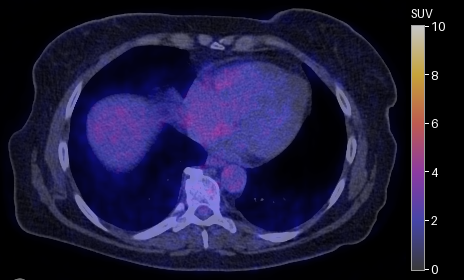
FDG PET/CT, axial slice; fused image.
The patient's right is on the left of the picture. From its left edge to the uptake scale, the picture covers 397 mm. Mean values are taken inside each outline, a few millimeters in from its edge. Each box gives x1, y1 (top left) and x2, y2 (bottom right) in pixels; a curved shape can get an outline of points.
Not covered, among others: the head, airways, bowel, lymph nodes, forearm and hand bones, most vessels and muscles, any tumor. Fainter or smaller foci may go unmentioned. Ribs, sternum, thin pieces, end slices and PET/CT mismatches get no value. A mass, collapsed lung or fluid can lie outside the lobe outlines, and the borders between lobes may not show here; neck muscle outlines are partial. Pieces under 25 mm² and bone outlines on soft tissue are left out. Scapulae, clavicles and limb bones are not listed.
Lower chest and upper abdomen.
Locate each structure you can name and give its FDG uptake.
| Structure | Location | Uptake |
|---|---|---|
| liver | x1=86 y1=94 x2=176 y2=170 and x1=171 y1=91 x2=178 y2=101 | SUVmean 2.6 |
| left lower lobe | x1=236 y1=132 x2=346 y2=230 | SUVmean 0.5 |
| right lower lobe | x1=68 y1=109 x2=205 y2=230 | SUVmean 1.0 |
| right middle lobe | x1=74 y1=46 x2=193 y2=110 | SUVmean 0.5 |
| left upper lobe | x1=300 y1=65 x2=344 y2=136 | SUVmean 0.1 |
| myocardium | outline 280,75 293,75 306,83 309,92 306,110 289,144 272,156 260,158 251,154 246,146 267,145 276,138 299,98 299,86 295,82 279,85 264,107 239,131 234,119 263,86 | SUVmean 1.7 |
| left atrium | x1=220 y1=137 x2=242 y2=153 | - |
| right atrium | x1=186 y1=92 x2=229 y2=139 | SUVmean 2.7 |
| left ventricle | x1=239 y1=83 x2=299 y2=147 | SUVmean 1.8 |
| right ventricle | x1=206 y1=62 x2=282 y2=118 | SUVmean 2.3 |
| aorta | x1=220 y1=165 x2=245 y2=191 | SUVmean 2.5 |
| inferior vena cava | x1=186 y1=126 x2=213 y2=142 | - |
| left deep back muscles | x1=210 y1=228 x2=255 y2=250 | SUVmean 0.8 |
| right deep back muscles | x1=156 y1=226 x2=201 y2=248 | SUVmean 1.1 |
| vertebrae (parts of two levels) | x1=173 y1=168 x2=235 y2=231 and x1=202 y1=231 x2=207 y2=247 | SUVmean 2.1 |
| right ribs | x1=66 y1=82 x2=81 y2=116 and x1=59 y1=140 x2=67 y2=168 and x1=74 y1=194 x2=105 y2=230 and outline 180,204 184,207 170,227 149,238 133,238 136,234 147,231 173,215 | - |
| left ribs | x1=336 y1=85 x2=350 y2=113 and x1=347 y1=135 x2=355 y2=162 and x1=328 y1=179 x2=344 y2=207 and x1=260 y1=231 x2=299 y2=241 | - |